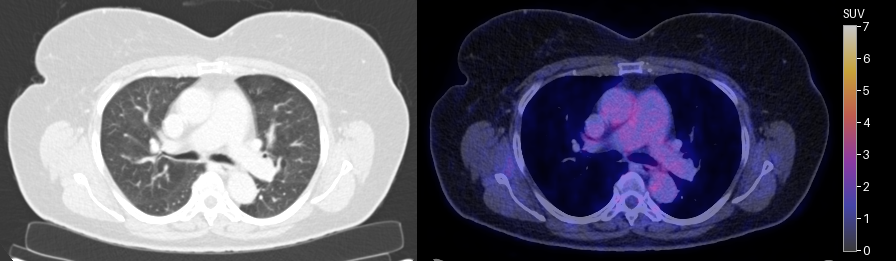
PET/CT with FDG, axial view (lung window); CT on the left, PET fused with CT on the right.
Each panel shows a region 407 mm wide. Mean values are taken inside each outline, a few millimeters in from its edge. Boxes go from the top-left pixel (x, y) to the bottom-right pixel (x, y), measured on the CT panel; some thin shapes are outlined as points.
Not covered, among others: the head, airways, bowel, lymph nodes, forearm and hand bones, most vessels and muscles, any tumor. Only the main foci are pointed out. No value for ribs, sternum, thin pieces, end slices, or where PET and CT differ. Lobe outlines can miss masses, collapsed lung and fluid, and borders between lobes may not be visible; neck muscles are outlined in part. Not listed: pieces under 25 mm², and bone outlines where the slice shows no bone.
Thoracic level.
Anatomy and uptake:
Left lower lobe: (240, 177) to (308, 217); SUVmean 0.6
Right lower lobe: outline (192, 163) (202, 163) (205, 169) (191, 184) (190, 197) (184, 205) (162, 216) (145, 213) (134, 205) (164, 197) (185, 176); SUVmean 0.7
Left upper lobe: (235, 74) to (319, 182); SUVmean 0.5
Right upper lobe: (100, 77) to (197, 203); SUVmean 0.6
Aorta: (180, 87) to (211, 122) and (228, 172) to (256, 202); SUVmean 1.9
Pulmonary artery: (189, 92) to (270, 174); SUVmean 2.0
Left deep back muscles: (214, 215) to (245, 233); SUVmean 1.1
Right deep back muscles: (178, 215) to (205, 231); SUVmean 1.0
Left scapula: (312, 161) to (351, 202)
Right scapula: (74, 173) to (123, 220)
Sternum: (196, 62) to (223, 74)
Vertebrae (parts of two levels): (196, 172) to (223, 190) and outline (213, 192) (220, 195) (221, 202) (238, 218) (237, 221) (232, 221) (221, 211) (209, 213) (205, 210) (198, 210) (189, 219) (183, 221) (184, 215) (195, 207) (202, 194) (208, 194) (201, 199) (205, 208) (209, 211) (214, 209) (218, 199) and (204, 214) to (215, 224)
Right ribs: (98, 84) to (117, 114) and (92, 134) to (102, 173) and outline (194, 190) (197, 198) (187, 212) (176, 220) (160, 223) (138, 219) (115, 196) (116, 194) (143, 214) (165, 217) (185, 206)
Left ribs: (292, 80) to (316, 105) and (320, 127) to (327, 165) and outline (308, 194) (290, 216) (273, 223) (246, 222) (225, 202) (227, 195) (244, 214) (265, 220) (287, 211) (292, 204)